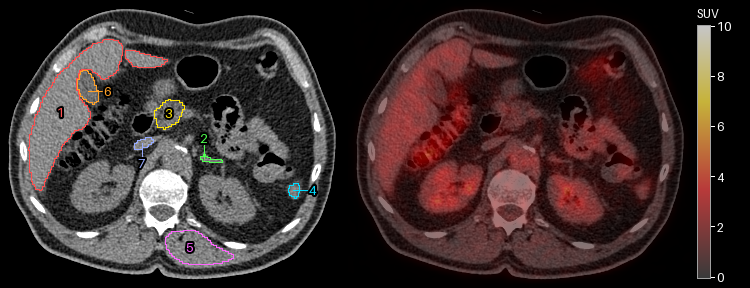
PET/CT with FDG, axial slice; CT on the left, PET fused with CT on the right.
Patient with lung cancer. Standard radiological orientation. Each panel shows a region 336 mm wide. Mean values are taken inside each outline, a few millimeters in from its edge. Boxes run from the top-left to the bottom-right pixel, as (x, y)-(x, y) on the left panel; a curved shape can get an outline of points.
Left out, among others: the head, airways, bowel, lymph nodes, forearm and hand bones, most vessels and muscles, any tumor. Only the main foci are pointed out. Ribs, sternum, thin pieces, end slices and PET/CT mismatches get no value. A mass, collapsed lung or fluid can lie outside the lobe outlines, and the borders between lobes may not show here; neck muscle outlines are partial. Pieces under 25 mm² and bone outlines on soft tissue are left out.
The slice passes through the abdomen.
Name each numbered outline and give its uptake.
1: liver, SUVmean about 2.2
2: left adrenal gland
3: pancreas, SUVmean about 1.4
4: spleen
5: left deep back muscles, SUVmean about 0.9
6: gallbladder, SUVmean about 1.6
7: inferior vena cava
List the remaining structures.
Left kidney: (199, 174)-(255, 223); SUVmean about 2.2
Right kidney: (71, 160)-(135, 212); SUVmean about 2.8
Stomach: (174, 54)-(221, 90) and (154, 79)-(173, 96); SUVmean about 0.0
Aorta: (162, 142)-(190, 169); SUVmean about 2.2
Right deep back muscles: (82, 225)-(153, 259); SUVmean about 1.0
Vertebra: (139, 171)-(187, 209) and (145, 213)-(176, 235); SUVmean about 1.5
Right ribs: (31, 97)-(38, 112) and (20, 140)-(25, 159) and (31, 196)-(44, 212) and (77, 233)-(96, 236)
Left ribs: (314, 113)-(319, 130) and (313, 163)-(319, 179) and (283, 219)-(299, 230) and (226, 242)-(245, 247)
Further areas of uptake in the abdomen or pelvis: (78, 151)-(83, 155); peak SUV 4.2 in this picture.